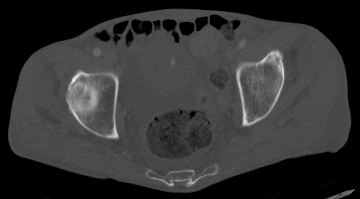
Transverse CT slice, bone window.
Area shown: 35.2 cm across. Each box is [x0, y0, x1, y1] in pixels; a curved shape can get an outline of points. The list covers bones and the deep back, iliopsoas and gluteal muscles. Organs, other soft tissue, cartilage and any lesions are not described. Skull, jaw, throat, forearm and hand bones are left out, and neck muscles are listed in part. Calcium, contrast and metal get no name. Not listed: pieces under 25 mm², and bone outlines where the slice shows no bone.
Pelvic level.
Left iliac bone and acetabulum: [235, 49, 283, 126]. The right iliac bone and acetabulum are at [66, 70, 119, 139]. Sacrum: [146, 164, 217, 185]. The left gluteus maximus is at outline 323,114 326,114 326,128 317,142 298,146 276,159 246,170 230,168 230,161 235,157 251,151 286,127. Right gluteus maximus at outline 21,134 33,140 83,141 98,151 133,164 143,177 134,180 97,173 79,163 35,153 21,142. The left gluteus medius is at [277, 44, 337, 125]. Right gluteus medius: [13, 81, 59, 140]. The left gluteus minimus is at outline 298,47 306,49 310,76 293,102 272,119 272,112 291,80. Right gluteus minimus: outline 43,78 49,81 57,99 79,126 61,122 44,108 41,103. Left iliopsoas muscle at [241, 27, 294, 59]. Right iliopsoas muscle at [50, 46, 106, 71].